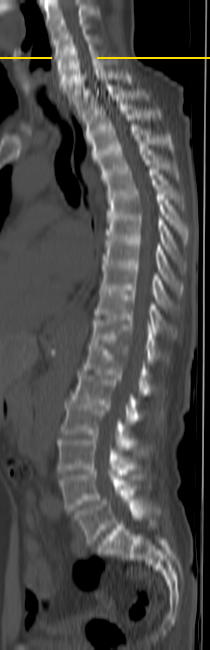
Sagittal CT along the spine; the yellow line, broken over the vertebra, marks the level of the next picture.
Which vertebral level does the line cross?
The line runs through the body of C5.
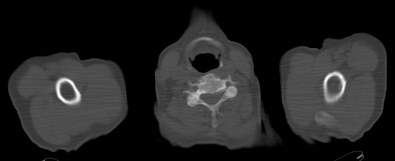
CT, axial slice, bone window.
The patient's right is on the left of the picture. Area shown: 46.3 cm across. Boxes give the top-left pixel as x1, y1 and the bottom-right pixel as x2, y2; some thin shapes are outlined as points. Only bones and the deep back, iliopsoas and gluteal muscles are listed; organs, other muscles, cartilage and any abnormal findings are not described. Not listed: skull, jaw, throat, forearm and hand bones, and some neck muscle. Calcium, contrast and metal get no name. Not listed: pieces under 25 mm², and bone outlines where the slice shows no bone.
C5 at x1=184 y1=74 x2=236 y2=115. The part of C6 is at x1=227 y1=86 x2=235 y2=93 and x1=212 y1=118 x2=216 y2=127. Left humerus at x1=322 y1=70 x2=345 y2=103. Right humerus: x1=55 y1=77 x2=80 y2=105. Left scapula: x1=316 y1=112 x2=331 y2=121. Left paraspinal muscles (part) at x1=222 y1=113 x2=231 y2=124. The right paraspinal muscles (part) are at x1=188 y1=116 x2=202 y2=126.